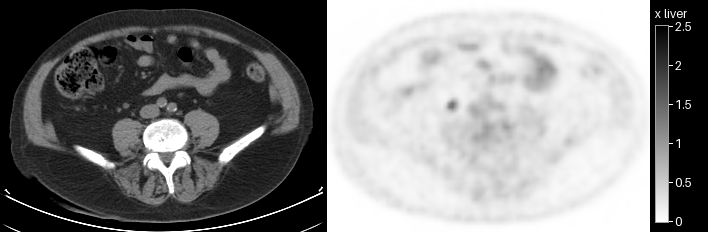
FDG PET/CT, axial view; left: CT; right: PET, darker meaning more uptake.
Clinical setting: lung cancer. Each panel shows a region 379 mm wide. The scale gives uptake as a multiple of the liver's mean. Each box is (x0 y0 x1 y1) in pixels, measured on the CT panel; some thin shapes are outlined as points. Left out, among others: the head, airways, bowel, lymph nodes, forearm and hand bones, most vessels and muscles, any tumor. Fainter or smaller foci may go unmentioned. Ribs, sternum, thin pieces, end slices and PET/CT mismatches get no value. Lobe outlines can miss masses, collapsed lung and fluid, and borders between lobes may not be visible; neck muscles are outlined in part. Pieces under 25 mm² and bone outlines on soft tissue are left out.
Level of the iliac crests.
[{"structure": "left common iliac artery", "location": "(167 103 176 111)"}, {"structure": "right common iliac artery", "location": "(156 98 166 107)"}, {"structure": "inferior vena cava", "location": "(142 105 158 117)"}, {"structure": "left deep back muscles", "location": "(175 162 219 200)", "uptake": "mean uptake 0.4 times the liver's"}, {"structure": "right deep back muscles", "location": "(115 167 165 202)", "uptake": "mean uptake 0.3 times the liver's"}, {"structure": "left psoas", "location": "(186 111 216 145)", "uptake": "mean uptake 0.4 times the liver's"}, {"structure": "right psoas", "location": "(114 120 140 153)", "uptake": "mean uptake 0.5 times the liver's"}, {"structure": "left ilium", "location": "outline 260,127 263,127 263,131 258,137 226,162 220,160 226,148"}, {"structure": "right ilium", "location": "outline 79,147 99,155 112,165 103,166 88,159 80,153 78,150"}, {"structure": "vertebrae (parts of two levels)", "location": "(143 120 186 151) and (178 152 189 162) and (143 154 156 164) and outline 176,156 181,157 185,164 172,172 173,187 170,192 164,174 158,168 149,167 148,164 156,157 164,167 168,168", "uptake": "mean uptake 0.7 times the liver's"}]